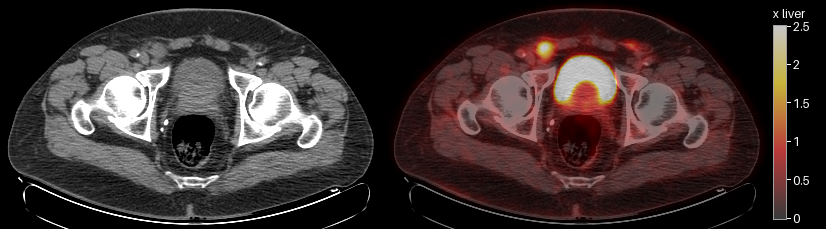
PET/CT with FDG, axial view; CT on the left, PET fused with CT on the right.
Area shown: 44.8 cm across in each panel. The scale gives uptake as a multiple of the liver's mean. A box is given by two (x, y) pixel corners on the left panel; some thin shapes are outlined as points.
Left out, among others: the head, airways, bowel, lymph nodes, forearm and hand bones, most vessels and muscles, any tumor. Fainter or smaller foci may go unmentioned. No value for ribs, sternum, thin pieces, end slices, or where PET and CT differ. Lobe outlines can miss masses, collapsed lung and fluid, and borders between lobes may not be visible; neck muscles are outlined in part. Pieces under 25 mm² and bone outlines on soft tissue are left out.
The slice passes through the pelvis.
[{"structure": "bladder", "location": "(173, 58)-(224, 97)", "uptake": "peak above the display maximum of 2.5 x liver"}, {"structure": "left femoral artery", "location": "(257, 57)-(267, 65)"}, {"structure": "right femoral artery", "location": "(130, 50)-(138, 57)"}, {"structure": "left femoral vein", "location": "(247, 61)-(256, 70)"}, {"structure": "right femoral vein", "location": "(139, 53)-(148, 64)"}, {"structure": "left gluteus maximus", "location": "(215, 139)-(339, 192)", "uptake": "about 0.2 x liver"}, {"structure": "right gluteus maximus", "location": "outline (55, 123) (62, 124) (77, 136) (93, 143) (141, 154) (166, 179) (168, 188) (158, 191) (111, 170) (58, 153) (48, 140) (49, 130)", "uptake": "about 0.3 x liver"}, {"structure": "right gluteus medius", "location": "(48, 87)-(72, 122)", "uptake": "about 0.4 x liver"}, {"structure": "left iliopsoas muscle", "location": "(264, 62)-(295, 87)", "uptake": "about 0.3 x liver"}, {"structure": "right iliopsoas muscle", "location": "(101, 51)-(131, 70)", "uptake": "about 0.3 x liver"}, {"structure": "left pelvic bone around the acetabulum", "location": "(229, 70)-(279, 146)", "uptake": "about 0.4 x liver"}, {"structure": "right pelvic bone around the acetabulum", "location": "outline (165, 68) (169, 71) (165, 82) (155, 94) (149, 119) (149, 140) (122, 131) (110, 118) (114, 113) (129, 115) (138, 107) (142, 96) (135, 80) (136, 74)", "uptake": "about 0.4 x liver"}, {"structure": "sacrum", "location": "(166, 173)-(217, 187)"}, {"structure": "left femur", "location": "(249, 82)-(321, 147)", "uptake": "about 0.1 x liver"}, {"structure": "right femur", "location": "(71, 75)-(145, 133)", "uptake": "about 0.2 x liver"}]
There is increased uptake outside the named organs at (154, 43)-(163, 52) (peak above the display maximum of 2.5 x liver).